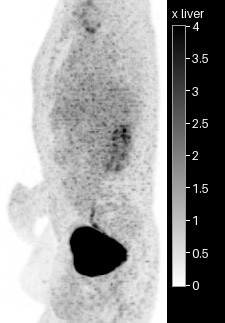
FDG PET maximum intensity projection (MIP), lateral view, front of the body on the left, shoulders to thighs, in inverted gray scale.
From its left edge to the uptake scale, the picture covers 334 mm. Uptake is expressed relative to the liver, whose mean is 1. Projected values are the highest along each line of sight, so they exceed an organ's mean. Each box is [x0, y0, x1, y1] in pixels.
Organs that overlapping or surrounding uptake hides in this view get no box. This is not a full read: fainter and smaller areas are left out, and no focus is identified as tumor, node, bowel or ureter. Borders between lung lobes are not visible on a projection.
[{"structure": "liver", "location": "[45, 72, 141, 165]", "uptake": "around 1.6 on the scale as projected"}, {"structure": "bladder", "location": "[67, 225, 126, 277]", "uptake": "peak above the display maximum of 4 x liver"}, {"structure": "kidney region", "location": "[93, 117, 135, 179]", "uptake": "peak above the display maximum of 4 x liver"}]
Focal uptake at the level of the chest, at [82, 18, 101, 34]: up to 3.1 x liver. Focal uptake at the level of the lower neck, at [79, 0, 96, 11]: up to 2.2 x liver.
There is also increased uptake at [89, 206, 106, 234] and [116, 240, 128, 262] on this projection (highest among them: peak above the display maximum of 4 x liver).